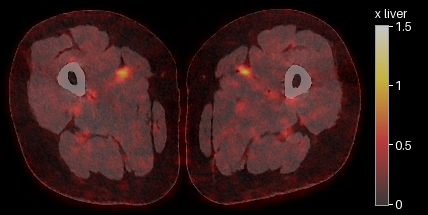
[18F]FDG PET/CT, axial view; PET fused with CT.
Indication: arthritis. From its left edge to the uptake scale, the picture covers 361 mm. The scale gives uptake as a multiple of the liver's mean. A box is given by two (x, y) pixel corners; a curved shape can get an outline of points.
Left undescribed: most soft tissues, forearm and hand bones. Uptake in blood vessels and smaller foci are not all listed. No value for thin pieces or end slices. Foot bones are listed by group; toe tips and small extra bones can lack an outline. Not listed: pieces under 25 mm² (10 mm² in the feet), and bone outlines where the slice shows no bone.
The slice passes through the thighs.
On this slice:
Left femur: (284, 63)-(311, 97); mean uptake 0.1 times the liver's
Right femur: (57, 60)-(85, 94); mean uptake 0.1 times the liver's